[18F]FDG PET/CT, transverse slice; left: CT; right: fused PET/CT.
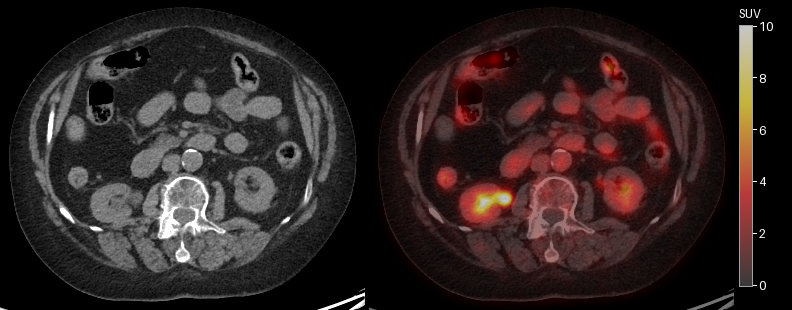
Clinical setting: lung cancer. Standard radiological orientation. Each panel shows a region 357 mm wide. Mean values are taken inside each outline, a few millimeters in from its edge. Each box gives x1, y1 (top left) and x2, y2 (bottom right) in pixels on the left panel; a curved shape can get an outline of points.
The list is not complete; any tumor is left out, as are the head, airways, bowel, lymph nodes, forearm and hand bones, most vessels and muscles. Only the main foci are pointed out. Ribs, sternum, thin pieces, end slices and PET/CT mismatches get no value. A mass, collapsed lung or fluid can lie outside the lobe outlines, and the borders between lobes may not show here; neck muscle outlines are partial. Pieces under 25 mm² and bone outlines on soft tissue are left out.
The slice passes through the abdomen.
Outlined structures:
- Left kidney: x1=234 y1=167 x2=275 y2=212; SUVmean 3.1
- Right kidney: x1=91 y1=183 x2=132 y2=222; SUVmean 4.0
- Liver: x1=66 y1=115 x2=84 y2=140
- Pancreas: x1=154 y1=133 x2=179 y2=152; SUVmean 1.2
- Stomach: x1=149 y1=93 x2=173 y2=114; SUVmean 1.9
- Aorta: x1=182 y1=149 x2=202 y2=169; SUVmean 2.9
- Inferior vena cava: x1=162 y1=155 x2=179 y2=171; SUVmean 1.9
- Left deep back muscles: x1=190 y1=230 x2=262 y2=268; SUVmean 0.8
- Right deep back muscles: x1=103 y1=231 x2=173 y2=269; SUVmean 0.7
- Left psoas: x1=212 y1=185 x2=223 y2=218
- Right psoas: x1=143 y1=187 x2=156 y2=215; SUVmean 1.0
- Vertebrae (parts of two levels): x1=158 y1=176 x2=224 y2=238 and x1=166 y1=226 x2=176 y2=236 and x1=176 y1=244 x2=189 y2=261; SUVmean 1.8
- Right ribs: x1=47 y1=127 x2=51 y2=141 and x1=61 y1=208 x2=73 y2=222 and x1=91 y1=227 x2=100 y2=230
- Left rib: x1=305 y1=180 x2=311 y2=202
On PET there is increased uptake at x1=251 y1=184 x2=261 y2=197, in or next to the left kidney (peak SUV 5.5 in this picture). Increased uptake in or close to the right kidney lies at x1=103 y1=190 x2=143 y2=215; peak above SUV 10, the top of the scale.